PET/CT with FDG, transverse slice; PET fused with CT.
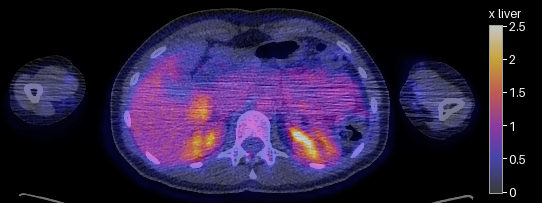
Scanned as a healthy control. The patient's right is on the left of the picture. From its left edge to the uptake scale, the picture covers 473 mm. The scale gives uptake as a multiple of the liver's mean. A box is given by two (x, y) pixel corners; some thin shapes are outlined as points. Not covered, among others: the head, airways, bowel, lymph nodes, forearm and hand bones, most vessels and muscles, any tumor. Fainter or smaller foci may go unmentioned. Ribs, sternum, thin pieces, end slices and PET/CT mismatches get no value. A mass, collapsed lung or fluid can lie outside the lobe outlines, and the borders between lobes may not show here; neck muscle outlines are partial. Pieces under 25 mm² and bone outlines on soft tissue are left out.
Abdominal level.
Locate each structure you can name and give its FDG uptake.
Gallbladder: (175, 71)-(189, 82). Left kidney, (293, 120)-(340, 159), about 1.4 x liver. The right kidney is at (195, 123)-(225, 150), about 1.5 x liver. Liver (131, 37)-(245, 167): here 1.0 times the whole liver's mean. Pancreas, (224, 65)-(275, 92), about 0.8 x liver. Stomach with its contents, (215, 39)-(305, 75), about 0.2 x liver. Aorta, (255, 93)-(274, 108), about 1.0 x liver. Left paraspinal muscles (259, 158)-(311, 183): about 0.2 x liver. The right paraspinal muscles are at (194, 161)-(247, 182), about 0.2 x liver. Left humerus (438, 98)-(464, 120): about 0.2 x liver. Right humerus, (24, 83)-(42, 102), about 0.2 x liver. Vertebrae (parts of two levels) outline (248, 111) (267, 117) (270, 145) (287, 156) (277, 154) (273, 163) (268, 163) (257, 154) (266, 145) (262, 138) (246, 136) (239, 145) (247, 154) (243, 154) (238, 162) (232, 163) (230, 156) (219, 157) (234, 145) (237, 121) and (249, 171)-(254, 177): about 0.9 x liver. Right ribs: (152, 47)-(165, 57) and (131, 72)-(137, 83) and (125, 111)-(130, 125) and (146, 152)-(157, 163) and (189, 163)-(201, 167). The left ribs are at (337, 41)-(350, 51) and (359, 67)-(365, 76) and (371, 97)-(376, 111) and (351, 143)-(362, 156) and (311, 163)-(324, 168).
Increased uptake in or close to the left kidney lies at (292, 130)-(315, 156); peak above the display maximum of 2.5 x liver.